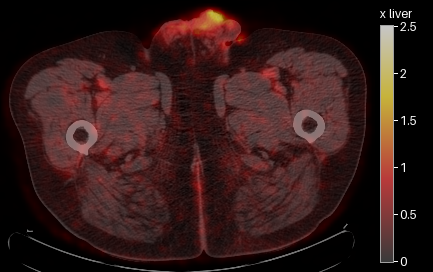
18F-FDG PET/CT, axial slice; fused image.
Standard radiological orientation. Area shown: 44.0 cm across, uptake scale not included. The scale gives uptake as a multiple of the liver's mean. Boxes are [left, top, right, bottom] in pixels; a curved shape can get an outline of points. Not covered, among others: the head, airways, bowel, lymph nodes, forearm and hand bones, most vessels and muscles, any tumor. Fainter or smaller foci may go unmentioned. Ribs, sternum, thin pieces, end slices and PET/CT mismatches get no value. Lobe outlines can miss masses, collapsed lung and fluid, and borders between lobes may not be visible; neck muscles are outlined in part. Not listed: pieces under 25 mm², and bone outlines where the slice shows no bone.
Level of the upper thighs, below the pelvic bones.
On this slice:
Left gluteus maximus: [238, 156, 315, 230]; mean uptake 0.2 times the liver's
Right gluteus maximus: [80, 167, 164, 239]; mean uptake 0.2 times the liver's
Left femur: [293, 109, 324, 142]; mean uptake 0.2 times the liver's
Right femur: [66, 120, 97, 154]; mean uptake 0.2 times the liver's